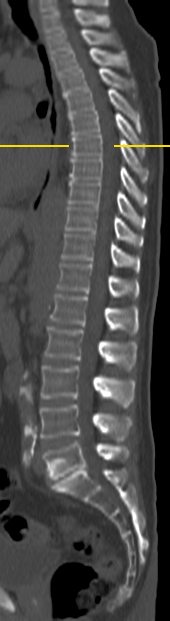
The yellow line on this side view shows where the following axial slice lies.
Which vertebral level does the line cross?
The line runs through the body of T7.
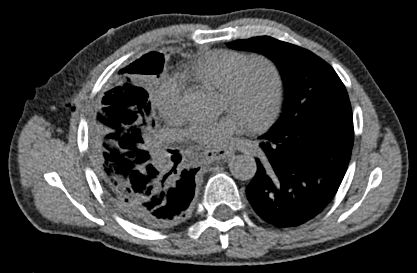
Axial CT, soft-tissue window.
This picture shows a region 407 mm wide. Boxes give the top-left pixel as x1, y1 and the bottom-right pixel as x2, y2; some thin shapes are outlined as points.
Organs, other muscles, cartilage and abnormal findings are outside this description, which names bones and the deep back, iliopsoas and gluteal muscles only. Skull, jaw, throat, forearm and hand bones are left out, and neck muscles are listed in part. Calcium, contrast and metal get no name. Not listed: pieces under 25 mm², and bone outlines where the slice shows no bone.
Part of T6 at x1=221 y1=234 x2=226 y2=247. The T7 vertebra is at x1=189 y1=174 x2=243 y2=238. Left 4th rib at x1=282 y1=34 x2=297 y2=44. The left 5th rib is at x1=334 y1=64 x2=349 y2=87. Left 6th rib at x1=353 y1=108 x2=362 y2=136. Left 7th rib: outline 352,164 353,171 348,187 339,202 327,214 335,203 335,194. Left 8th rib: x1=245 y1=213 x2=254 y2=225. Right 4th rib at x1=92 y1=57 x2=126 y2=96. Right 5th rib at x1=78 y1=120 x2=87 y2=151. Right 6th rib: x1=87 y1=169 x2=103 y2=202. Right 7th rib: outline 119,218 137,227 165,235 152,238 135,235 119,222. Sternum at x1=195 y1=28 x2=233 y2=43. Left scapula at outline 376,168 381,171 379,183 370,188 359,205 340,220 341,215 361,199 370,174. Right scapula at outline 51,172 58,175 64,188 75,201 103,223 99,224 88,218 61,188 50,184 45,175. Left deep back muscles at x1=230 y1=228 x2=268 y2=250. Right deep back muscles: x1=178 y1=230 x2=218 y2=250.